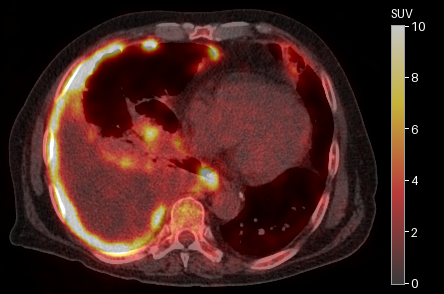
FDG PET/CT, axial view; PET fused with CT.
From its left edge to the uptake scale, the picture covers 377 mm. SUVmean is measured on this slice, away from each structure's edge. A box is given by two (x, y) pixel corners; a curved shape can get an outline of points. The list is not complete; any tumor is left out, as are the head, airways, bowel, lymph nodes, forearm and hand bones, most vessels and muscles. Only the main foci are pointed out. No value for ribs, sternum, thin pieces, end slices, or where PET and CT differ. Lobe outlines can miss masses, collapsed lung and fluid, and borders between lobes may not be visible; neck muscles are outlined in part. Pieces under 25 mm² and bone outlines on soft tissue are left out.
Thoracic level.
Outlined structures:
Left lower lobe: (221, 171)-(323, 257); SUVmean about 0.9
Left upper lobe: (298, 64)-(332, 180) and (270, 45)-(280, 57); SUVmean about 0.9
Myocardium: outline (290, 98) (308, 108) (312, 124) (308, 144) (294, 166) (271, 180) (261, 180) (255, 177) (253, 170) (275, 167) (292, 154) (303, 135) (304, 115) (295, 107) (279, 110) (240, 146) (238, 133) (267, 105); SUVmean about 1.5
Left atrium: (232, 150)-(252, 172)
Right atrium: (184, 90)-(235, 155); SUVmean about 1.8
Left ventricle: (239, 108)-(303, 169); SUVmean about 1.6
Right ventricle: (216, 78)-(291, 134); SUVmean about 1.4
Aorta: (212, 191)-(240, 221); SUVmean about 1.9
Left deep back muscles: (189, 255)-(231, 275); SUVmean about 1.2
Right deep back muscles: (143, 253)-(180, 272); SUVmean about 1.1
Sternum: (188, 26)-(214, 39)
Vertebrae (parts of two levels): (153, 197)-(219, 262) and (181, 253)-(187, 265)
Right ribs: outline (81, 59) (80, 66) (75, 71) (74, 77) (69, 82) (65, 92) (55, 100) (56, 90) (62, 78) (70, 67) and (44, 130)-(52, 164) and (50, 185)-(65, 223) and outline (165, 225) (168, 228) (166, 235) (150, 253) (139, 259) (110, 263) (96, 255) (99, 252) (131, 252) (145, 246) (156, 238)
Left ribs: (323, 73)-(335, 112) and (329, 142)-(337, 177) and (312, 195)-(328, 231) and (204, 227)-(213, 241) and outline (293, 248) (294, 254) (274, 266) (256, 269) (246, 264) (249, 265) (258, 259) (268, 258)
An area of increased uptake lies in the chest, right of the midline, covering (45, 37)-(222, 257); peak over SUV 10, where the scale ends. Focal uptake in the chest, left of the midline, at (193, 43)-(221, 71): peak SUV 9.9 in this picture. An area of increased uptake lies in the chest, right of the midline, covering (98, 119)-(190, 176); peak SUV 9.1 in this picture. A focus of increased uptake lies in the chest, left of the midline, next to the left upper lobe, at (280, 44)-(298, 76); peak SUV 4.6 in this picture. Focal uptake in the chest, left of the midline, next to the left upper lobe, at (299, 57)-(308, 64): peak SUV 3.5 in this picture. Focal uptake in the chest, near the midline, at (179, 168)-(184, 174): peak SUV 3.4 in this picture.